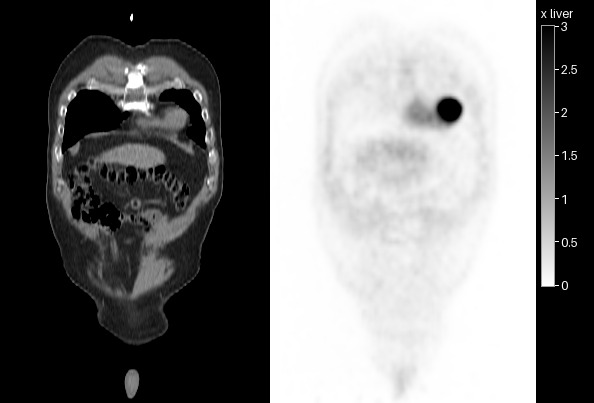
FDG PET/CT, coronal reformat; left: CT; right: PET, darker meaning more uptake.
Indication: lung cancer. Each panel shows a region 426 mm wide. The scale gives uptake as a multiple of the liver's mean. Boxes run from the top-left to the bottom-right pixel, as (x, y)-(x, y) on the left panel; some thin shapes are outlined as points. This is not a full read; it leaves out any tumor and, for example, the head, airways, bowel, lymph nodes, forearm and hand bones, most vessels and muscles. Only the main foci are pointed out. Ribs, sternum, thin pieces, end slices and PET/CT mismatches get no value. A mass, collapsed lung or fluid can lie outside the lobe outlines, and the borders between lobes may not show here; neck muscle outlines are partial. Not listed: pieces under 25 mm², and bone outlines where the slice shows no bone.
The plane lies in the front part of the trunk.
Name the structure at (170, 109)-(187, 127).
Myocardium, peak above 3 times the liver's mean, the top of the scale.
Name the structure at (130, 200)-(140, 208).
Stomach.
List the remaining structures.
Right middle lobe: (62, 94)-(127, 149); mean uptake 0.2 times the liver's
Right ribs: (68, 94)-(74, 99) and (61, 106)-(66, 115) and (59, 125)-(63, 133) and (55, 147)-(61, 158)
Liver: (95, 144)-(165, 171); here 0.8 times the whole liver's mean
Left upper lobe: outline (172, 87) (173, 91) (190, 91) (195, 102) (198, 103) (205, 128) (205, 146) (197, 143) (195, 137) (189, 136) (187, 133) (188, 128) (193, 127) (191, 106) (188, 100) (160, 99) (160, 94) (163, 91) (171, 91)
Sternum: (122, 66)-(148, 111)
Right ventricle: (151, 112)-(177, 130)
Left ribs: (180, 81)-(184, 86) and (194, 94)-(201, 102) and (202, 109)-(207, 121) and (206, 131)-(212, 140)
Right upper lobe: (78, 91)-(108, 99)